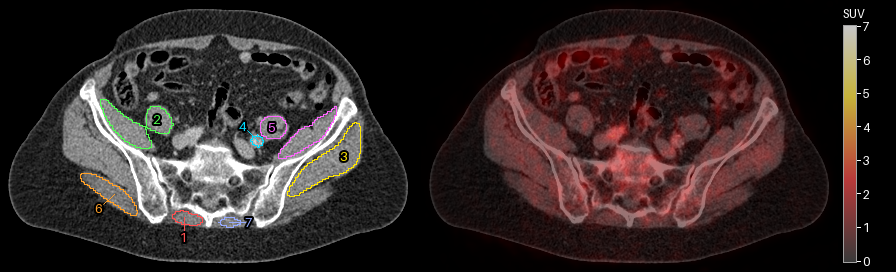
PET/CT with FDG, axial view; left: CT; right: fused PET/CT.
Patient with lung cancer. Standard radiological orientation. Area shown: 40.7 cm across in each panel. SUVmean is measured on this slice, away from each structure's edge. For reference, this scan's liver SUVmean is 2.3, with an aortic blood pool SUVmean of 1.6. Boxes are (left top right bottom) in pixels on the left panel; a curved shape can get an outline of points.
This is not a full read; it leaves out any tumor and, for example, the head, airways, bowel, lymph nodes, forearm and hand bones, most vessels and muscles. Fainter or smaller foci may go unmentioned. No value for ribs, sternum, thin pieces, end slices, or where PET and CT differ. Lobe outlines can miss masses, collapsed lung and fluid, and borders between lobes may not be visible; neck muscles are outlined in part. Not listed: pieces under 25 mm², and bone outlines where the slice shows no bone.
Pelvic level.
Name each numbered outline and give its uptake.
1: right deep back muscles, SUVmean 0.8
2: right iliopsoas, SUVmean 0.9
3: left gluteus medius, SUVmean 1.0
4: left iliac artery
5: left psoas and iliacus, SUVmean 0.8
6: right gluteus maximus, SUVmean 0.8
7: left deep back muscles
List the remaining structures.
Right iliac artery: (184 128 200 136)
Left iliac vein: (235 139 256 158); SUVmean 1.4, below the liver
Right iliac vein: (172 134 188 148)
Left gluteus maximus: (284 186 330 218); SUVmean 0.6
Right gluteus medius: (63 109 132 187); SUVmean 0.9
Right gluteus minimus: outline 81,102 86,103 88,106 92,121 99,129 103,139 93,135 87,127 80,107
Left ilium: outline 341,97 348,97 354,103 356,113 333,141 303,160 286,186 279,215 258,227 252,213 261,193 269,185 274,172 272,166 294,159 316,145 334,122; SUVmean 1.0
Right ilium: outline 87,80 94,82 97,102 112,130 124,142 153,159 151,165 165,194 166,215 159,222 150,221 140,209 137,183 129,160 103,135 93,118 89,102 81,96 81,88; SUVmean 1.0
Sacrum: (154 145 271 225); SUVmean 1.2